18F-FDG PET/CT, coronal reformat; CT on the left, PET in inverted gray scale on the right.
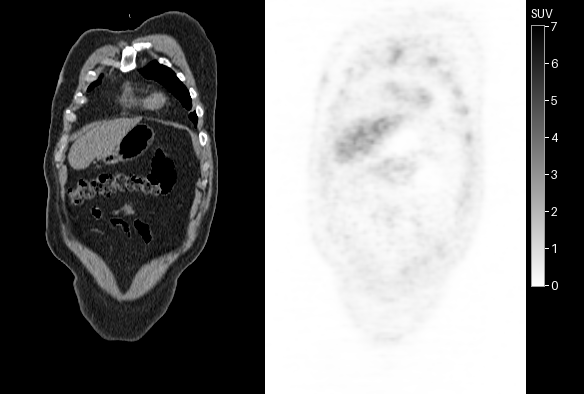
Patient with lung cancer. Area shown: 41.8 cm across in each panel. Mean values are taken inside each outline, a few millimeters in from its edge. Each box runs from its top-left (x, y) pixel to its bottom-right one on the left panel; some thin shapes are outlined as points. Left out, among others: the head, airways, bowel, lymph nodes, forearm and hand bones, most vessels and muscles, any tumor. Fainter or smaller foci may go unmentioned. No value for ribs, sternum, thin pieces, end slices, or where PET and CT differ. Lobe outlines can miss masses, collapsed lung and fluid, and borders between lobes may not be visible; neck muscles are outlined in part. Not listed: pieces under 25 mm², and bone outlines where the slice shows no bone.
The plane lies in the front part of the trunk.
On this slice:
- Liver: (67, 118) to (141, 168); SUVmean 1.8
- Right middle lobe: (88, 86) to (92, 89)
- Left upper lobe: outline (154, 60) (161, 66) (171, 69) (176, 78) (185, 86) (190, 96) (190, 108) (185, 108) (181, 101) (174, 97) (165, 85) (153, 78) (146, 78) (139, 70) (145, 68) and (189, 113) to (196, 125); SUVmean 0.3, well below the liver
- Right upper lobe: (89, 75) to (100, 87)
- Stomach: (102, 124) to (153, 164); SUVmean 0.1, well below the liver
- Myocardium: (150, 92) to (165, 108)
- Right ventricle: (125, 84) to (155, 110)
- Sternum: (120, 45) to (136, 72)
- Left ribs: (160, 58) to (170, 67) and (177, 73) to (184, 80) and (189, 88) to (195, 98) and (196, 107) to (202, 117) and (199, 133) to (206, 145)